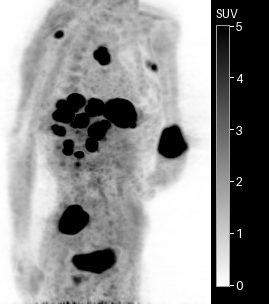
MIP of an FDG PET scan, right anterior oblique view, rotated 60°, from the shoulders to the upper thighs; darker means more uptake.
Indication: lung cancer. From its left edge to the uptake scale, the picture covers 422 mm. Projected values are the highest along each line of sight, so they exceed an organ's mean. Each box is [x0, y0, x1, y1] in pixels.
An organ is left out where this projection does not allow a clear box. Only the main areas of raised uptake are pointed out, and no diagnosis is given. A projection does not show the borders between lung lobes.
Right kidney [49, 135, 91, 175]: peak above SUV 5, the top of the scale. Left kidney [78, 122, 113, 169]: peak SUV 4.4 in this picture. Urinary bladder [69, 245, 120, 276]: peak above SUV 5, the top of the scale.
A focus of increased uptake lies over the liver, at [87, 121, 107, 140]; peak above SUV 5, the top of the scale. There is a focus of increased uptake in the left lung field, in or next to the left lower lobe (peak above SUV 5, the top of the scale), at [92, 45, 110, 66]. An area of increased uptake lies over the liver, covering [70, 97, 103, 128]; peak above SUV 5, the top of the scale. An area of increased uptake lies over the liver, covering [52, 93, 86, 123]; peak above SUV 5, the top of the scale. Increased uptake in the left arm or shoulder covers [157, 125, 187, 159] (peak above SUV 5, the top of the scale). A focus of increased uptake lies over the liver, at [85, 138, 97, 152]; peak above SUV 5, the top of the scale.
Further increased uptake at [73, 276, 81, 283] (peak SUV 4.6 in this picture) lies outside the named organs, though on this projection it may overlap them.